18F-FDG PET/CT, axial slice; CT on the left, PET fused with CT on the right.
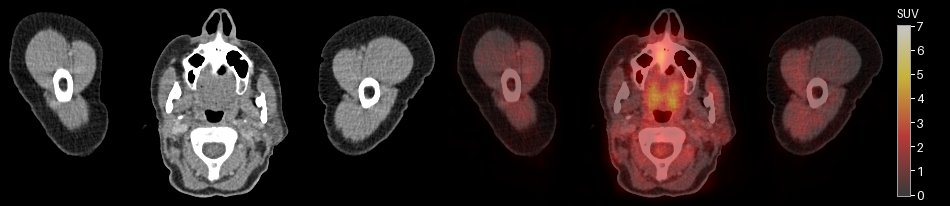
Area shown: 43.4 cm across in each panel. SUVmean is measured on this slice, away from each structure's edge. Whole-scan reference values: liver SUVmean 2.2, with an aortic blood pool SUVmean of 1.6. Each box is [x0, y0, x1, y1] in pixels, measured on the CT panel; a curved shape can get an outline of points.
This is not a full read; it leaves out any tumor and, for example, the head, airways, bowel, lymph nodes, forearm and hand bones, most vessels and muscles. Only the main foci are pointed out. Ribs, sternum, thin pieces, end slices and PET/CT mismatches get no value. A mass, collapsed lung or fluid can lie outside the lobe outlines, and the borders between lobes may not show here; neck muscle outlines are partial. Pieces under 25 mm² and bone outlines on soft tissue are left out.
Level of the upper cervical spine.
On this slice:
- Left humerus: [358, 78, 379, 108]; SUVmean 0.9
- Right humerus: [54, 69, 72, 102]; SUVmean 1.0
- Cervical vertebra: [191, 127, 236, 178]; SUVmean 1.8
There is a focus of increased uptake at the level of the upper neck, near the midline, in front of the spine (peak SUV 4.4 in this picture), at [199, 82, 232, 110]. There is a focus of increased uptake at the level of the upper neck, over 4 cm in front of the spine, near the midline (peak SUV 3.7 in this picture), at [208, 45, 217, 66].